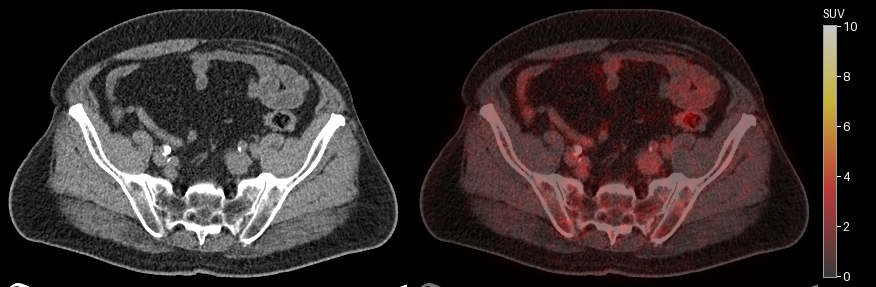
18F-FDG PET/CT, axial slice; CT on the left, PET fused with CT on the right.
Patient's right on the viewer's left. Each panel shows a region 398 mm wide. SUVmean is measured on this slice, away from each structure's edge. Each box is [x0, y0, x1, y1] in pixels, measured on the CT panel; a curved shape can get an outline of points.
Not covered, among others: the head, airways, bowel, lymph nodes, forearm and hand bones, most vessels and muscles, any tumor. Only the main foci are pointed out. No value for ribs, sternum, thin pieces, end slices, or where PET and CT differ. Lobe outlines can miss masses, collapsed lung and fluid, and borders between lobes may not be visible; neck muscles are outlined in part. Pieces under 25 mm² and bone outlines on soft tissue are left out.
Pelvis.
[{"structure": "left iliac artery", "location": "[251, 145, 257, 158]"}, {"structure": "right iliac artery", "location": "[161, 145, 170, 155]"}, {"structure": "left iliac vein", "location": "[228, 153, 251, 173]", "uptake": "SUVmean 2.3"}, {"structure": "right iliac vein", "location": "[152, 153, 165, 164]"}, {"structure": "left deep back muscles", "location": "[208, 234, 234, 252]", "uptake": "SUVmean 0.8"}, {"structure": "right deep back muscles", "location": "[169, 228, 194, 249]", "uptake": "SUVmean 0.9"}, {"structure": "left gluteus maximus", "location": "[255, 211, 344, 253]", "uptake": "SUVmean 0.6"}, {"structure": "right gluteus maximus", "location": "[60, 200, 148, 249]", "uptake": "SUVmean 0.7"}, {"structure": "left gluteus medius", "location": "[278, 137, 356, 218]", "uptake": "SUVmean 0.8"}, {"structure": "right gluteus medius", "location": "[52, 130, 128, 210]", "uptake": "SUVmean 0.8"}, {"structure": "left gluteus minimus", "location": "outline 337,128 344,130 344,139 325,166 316,175 306,179 317,166 332,133", "uptake": "SUVmean 1.0"}, {"structure": "right gluteus minimus", "location": "outline 69,122 74,122 79,128 86,149 106,174 106,178 83,163 67,130", "uptake": "SUVmean 0.9"}, {"structure": "left iliopsoas", "location": "[257, 114, 328, 175]", "uptake": "SUVmean 0.8"}, {"structure": "right iliopsoas", "location": "[92, 116, 151, 172]", "uptake": "SUVmean 0.8"}, {"structure": "left ilium", "location": "outline 332,113 344,117 344,124 331,133 313,169 288,191 267,227 250,243 241,241 240,236 254,216 254,208 266,186 264,174 280,179 293,173 303,163 315,140 325,132", "uptake": "SUVmean 1.4"}, {"structure": "right ilium", "location": "outline 77,104 82,105 93,125 103,152 126,173 147,176 145,186 162,228 159,236 152,235 143,226 121,185 92,155 80,124 69,113 72,105", "uptake": "SUVmean 1.4"}, {"structure": "sacrum", "location": "[148, 176, 265, 243]", "uptake": "SUVmean 1.5"}]